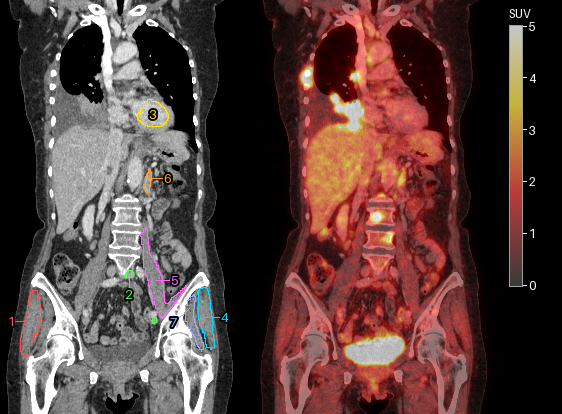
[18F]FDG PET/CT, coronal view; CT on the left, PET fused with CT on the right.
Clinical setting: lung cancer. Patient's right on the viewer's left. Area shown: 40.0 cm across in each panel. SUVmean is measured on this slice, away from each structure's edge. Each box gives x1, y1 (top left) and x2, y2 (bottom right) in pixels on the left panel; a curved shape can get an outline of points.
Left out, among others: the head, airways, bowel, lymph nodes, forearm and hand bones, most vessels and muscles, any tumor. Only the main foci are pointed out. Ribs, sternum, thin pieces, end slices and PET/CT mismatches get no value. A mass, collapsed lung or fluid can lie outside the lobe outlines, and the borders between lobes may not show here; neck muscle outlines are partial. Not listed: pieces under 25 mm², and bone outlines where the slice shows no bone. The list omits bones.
The plane lies in the middle of the trunk.
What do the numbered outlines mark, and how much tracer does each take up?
1: right gluteus medius, SUVmean 1.2
2: left iliac or femoral vein
3: left ventricle, SUVmean 1.7
4: left gluteus medius, SUVmean 1.2
5: left iliopsoas, SUVmean 1.2
6: left adrenal gland
7: left gluteus minimus, SUVmean 1.1
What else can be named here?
Urinary bladder: x1=89 y1=340 x2=148 y2=363; peak above SUV 5, the top of the scale
Right kidney: x1=82 y1=204 x2=94 y2=240
Liver: x1=51 y1=125 x2=108 y2=233 and x1=152 y1=131 x2=184 y2=147 and x1=120 y1=135 x2=134 y2=158; SUVmean 2.5
Left lower lobe: x1=173 y1=107 x2=197 y2=150; SUVmean 0.6
Left upper lobe: x1=133 y1=24 x2=193 y2=113; SUVmean 0.5
Right upper lobe: x1=60 y1=24 x2=102 y2=91; SUVmean 0.6
Stomach: x1=143 y1=142 x2=189 y2=163; SUVmean 1.9
Left thyroid lobe: x1=123 y1=0 x2=129 y2=11
Right thyroid lobe: x1=105 y1=0 x2=116 y2=11
Myocardium: outline 152,95 162,97 172,107 173,121 166,130 159,132 141,130 134,123 135,117 147,127 161,127 167,122 169,114 166,108 158,101 148,98; SUVmean 1.3
Left atrium: x1=131 y1=95 x2=146 y2=115
Right atrium: x1=107 y1=97 x2=127 y2=124; SUVmean 1.9
Aorta: x1=127 y1=155 x2=142 y2=186 and x1=113 y1=42 x2=136 y2=63; SUVmean 2.0
Left iliac artery: x1=136 y1=266 x2=144 y2=277 and x1=151 y1=310 x2=156 y2=316
Right iliac artery: x1=101 y1=277 x2=118 y2=286 and x1=82 y1=308 x2=87 y2=315
Right common iliac vein: x1=106 y1=265 x2=115 y2=276
Right iliac vein: x1=82 y1=316 x2=88 y2=324
Inferior vena cava: x1=102 y1=125 x2=122 y2=197; SUVmean 2.1
Portal and splenic vein: x1=151 y1=162 x2=156 y2=166
Pulmonary artery: x1=113 y1=60 x2=139 y2=79; SUVmean 1.7
Right gluteus minimus: outline 41,290 50,298 53,317 46,336 36,351 30,352 37,341 45,317; SUVmean 1.0
Right psoas: outline 106,222 108,242 102,274 89,301 81,308 78,316 73,317 58,294 71,305 74,304 80,278 98,248 101,230; SUVmean 1.0
Increased uptake in the chest, right of the midline, next to the liver and the right atrium covers x1=76 y1=92 x2=108 y2=130 (peak above SUV 5, the top of the scale). There is a focus of increased uptake in the spine (peak above SUV 5, the top of the scale), at x1=118 y1=212 x2=126 y2=221. A focus of increased uptake lies in the chest, right of the midline, next to the right upper lobe, at x1=46 y1=66 x2=58 y2=85; peak above SUV 5, the top of the scale. A focus of increased uptake lies in the chest, right of the midline, next to the right upper lobe, at x1=97 y1=71 x2=105 y2=80; peak above SUV 5, the top of the scale. A focus of increased uptake lies at the edge of the spine, at x1=131 y1=233 x2=136 y2=241; peak SUV 4.6 in this picture.